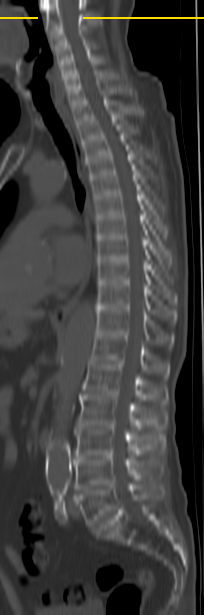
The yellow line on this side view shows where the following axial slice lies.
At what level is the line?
The slice is at C2.
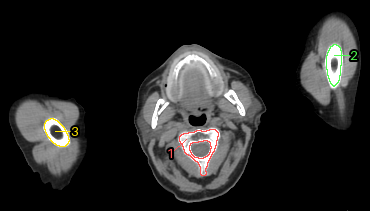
Axial CT, soft-tissue window.
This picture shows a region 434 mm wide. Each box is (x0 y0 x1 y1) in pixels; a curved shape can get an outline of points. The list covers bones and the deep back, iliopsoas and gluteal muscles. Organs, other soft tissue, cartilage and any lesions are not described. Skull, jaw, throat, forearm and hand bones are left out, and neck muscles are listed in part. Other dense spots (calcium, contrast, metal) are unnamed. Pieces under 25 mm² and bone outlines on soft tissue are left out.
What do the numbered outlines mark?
1: C2 vertebra
2: left humerus
3: right humerus